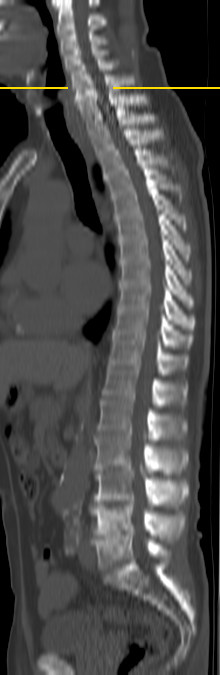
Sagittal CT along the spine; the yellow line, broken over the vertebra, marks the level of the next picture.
The slice is at C6.
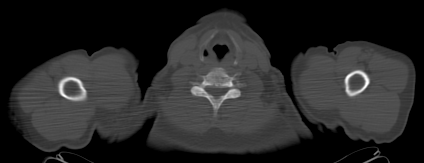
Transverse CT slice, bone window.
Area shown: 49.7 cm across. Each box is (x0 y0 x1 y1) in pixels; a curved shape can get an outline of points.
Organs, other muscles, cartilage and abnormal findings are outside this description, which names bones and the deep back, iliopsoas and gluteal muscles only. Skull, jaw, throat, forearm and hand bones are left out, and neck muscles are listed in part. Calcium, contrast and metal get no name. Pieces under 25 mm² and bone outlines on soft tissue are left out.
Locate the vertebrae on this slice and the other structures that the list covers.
| Structure | Location |
|---|---|
| C6 vertebra | outline 216,69 221,69 230,77 240,72 237,78 245,85 204,86 202,88 215,99 229,90 238,90 240,93 236,97 224,99 215,113 205,96 191,92 194,85 188,81 194,82 198,75 196,73 206,75 |
| left humerus | (345 69 370 96) |
| right humerus | (57 76 85 100) |
| left deep back muscles (part) | (222 102 242 126) |
| right deep back muscles (part) | (183 100 208 124) |